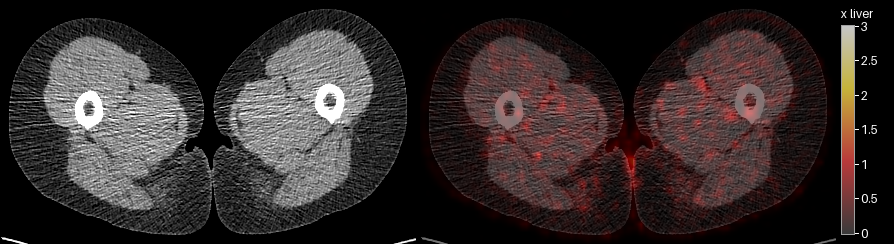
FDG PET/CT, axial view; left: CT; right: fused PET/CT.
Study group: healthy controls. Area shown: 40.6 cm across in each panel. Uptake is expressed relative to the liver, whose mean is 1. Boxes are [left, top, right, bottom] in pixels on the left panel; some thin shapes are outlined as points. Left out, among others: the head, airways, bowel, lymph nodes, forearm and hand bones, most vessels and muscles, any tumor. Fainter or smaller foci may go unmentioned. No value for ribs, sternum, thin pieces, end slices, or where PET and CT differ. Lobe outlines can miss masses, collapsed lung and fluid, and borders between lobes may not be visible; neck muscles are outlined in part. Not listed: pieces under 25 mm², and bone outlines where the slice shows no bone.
Upper thighs.
Outlined structures:
- Left gluteus maximus: [279, 132, 348, 203]; mean uptake 0.2 times the liver's
- Right gluteus maximus: [70, 143, 146, 206]; mean uptake 0.2 times the liver's
- Left femur: [315, 83, 344, 122]; mean uptake 0.3 times the liver's
- Right femur: [75, 90, 103, 128]; mean uptake 0.3 times the liver's